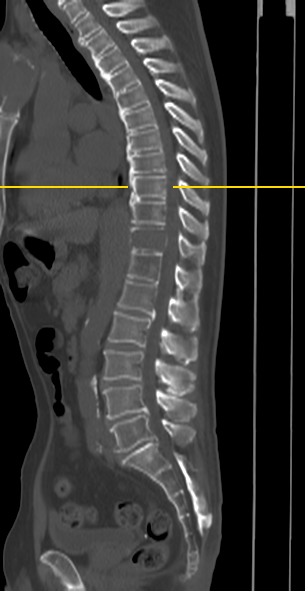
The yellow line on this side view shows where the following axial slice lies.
The line runs through the body of T9.
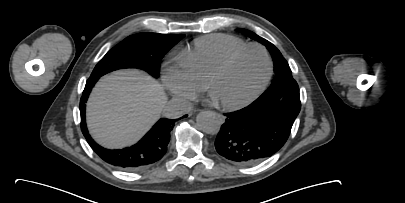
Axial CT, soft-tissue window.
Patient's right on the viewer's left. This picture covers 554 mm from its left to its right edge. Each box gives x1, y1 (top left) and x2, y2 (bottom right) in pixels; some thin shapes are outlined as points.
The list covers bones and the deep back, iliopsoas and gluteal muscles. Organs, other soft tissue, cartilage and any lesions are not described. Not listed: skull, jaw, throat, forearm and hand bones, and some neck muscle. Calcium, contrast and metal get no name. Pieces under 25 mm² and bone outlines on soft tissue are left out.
Part of T8: x1=189 y1=175 x2=193 y2=179. T9 vertebra at x1=166 y1=125 x2=213 y2=170. Left 5th rib: x1=256 y1=27 x2=275 y2=44. Left 6th rib at x1=289 y1=59 x2=297 y2=72. Left 7th rib at x1=300 y1=88 x2=306 y2=102. The left 8th rib is at x1=291 y1=119 x2=298 y2=137. Left 9th rib at outline 276,155 278,155 276,160 270,166 258,172 246,173 240,170 256,167. Right 5th rib at x1=94 y1=44 x2=108 y2=61. Right 6th rib at x1=78 y1=77 x2=84 y2=93. Right 7th rib: x1=73 y1=107 x2=80 y2=124. Right 8th rib at x1=81 y1=139 x2=92 y2=157. The right 9th rib is at x1=113 y1=172 x2=140 y2=180. The sternum is at x1=169 y1=21 x2=201 y2=31. The left humerus is at x1=356 y1=74 x2=375 y2=90. The right humerus is at x1=25 y1=59 x2=44 y2=75. Left deep back muscles: x1=194 y1=164 x2=228 y2=178. The right deep back muscles are at x1=151 y1=165 x2=186 y2=180.